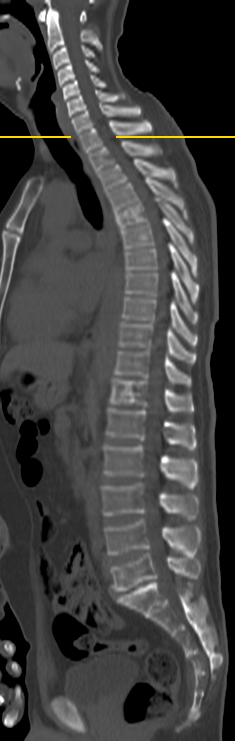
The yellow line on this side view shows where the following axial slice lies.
Level: T1.
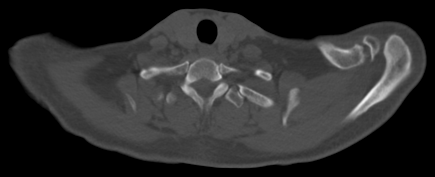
CT, axial slice, bone window.
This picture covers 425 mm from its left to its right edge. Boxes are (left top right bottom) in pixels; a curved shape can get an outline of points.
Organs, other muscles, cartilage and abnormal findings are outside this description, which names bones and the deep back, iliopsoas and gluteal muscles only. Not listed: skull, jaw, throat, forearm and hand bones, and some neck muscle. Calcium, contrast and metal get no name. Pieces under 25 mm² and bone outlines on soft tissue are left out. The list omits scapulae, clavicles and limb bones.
[{"structure": "T1 vertebra", "location": "(180 59 227 113)"}, {"structure": "part of T2", "location": "(225 88 242 107) and (167 93 175 102)"}, {"structure": "left 1st rib", "location": "(254 70 270 79) and (224 66 232 72)"}, {"structure": "left 2nd rib", "location": "(237 84 272 106)"}, {"structure": "right 1st rib", "location": "(140 61 187 78)"}, {"structure": "right 2nd rib", "location": "(156 93 163 99)"}, {"structure": "left deep back muscles", "location": "(211 102 246 133)"}, {"structure": "right deep back muscles", "location": "(167 97 198 130)"}]